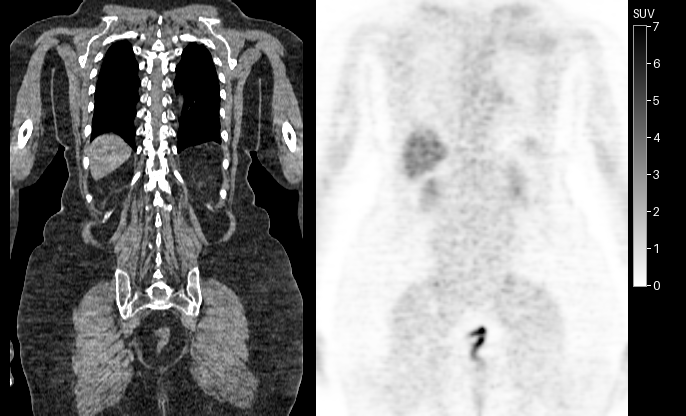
FDG PET/CT, coronal slice; CT on the left, PET in inverted gray scale on the right.
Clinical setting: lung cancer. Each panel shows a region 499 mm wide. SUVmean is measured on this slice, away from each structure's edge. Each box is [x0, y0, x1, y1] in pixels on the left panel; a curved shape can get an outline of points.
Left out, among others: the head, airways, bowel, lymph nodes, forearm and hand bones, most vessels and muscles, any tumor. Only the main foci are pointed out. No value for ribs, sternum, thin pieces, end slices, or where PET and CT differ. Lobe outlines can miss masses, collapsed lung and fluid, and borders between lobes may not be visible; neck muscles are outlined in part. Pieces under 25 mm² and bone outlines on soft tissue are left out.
The plane lies in the back part of the trunk.
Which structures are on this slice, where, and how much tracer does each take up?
| Structure | Location | Uptake |
|---|---|---|
| liver | [88, 135, 130, 179] | mean SUV 3.0 |
| lower lobe of the left lung | [173, 43, 219, 151] | mean SUV 0.6 |
| lower lobe of the right lung | [91, 60, 140, 149] | mean SUV 0.7 |
| upper lobe of the right lung | [100, 41, 133, 72] | mean SUV 0.6 |
| aorta | [178, 96, 182, 106] | - |
| left paraspinal muscles | [162, 193, 196, 284] and [161, 17, 179, 48] | mean SUV 1.0 |
| right paraspinal muscles | [116, 193, 154, 286] and [138, 17, 156, 48] | mean SUV 1.0 |
| left gluteus maximus | [191, 279, 249, 400] | mean SUV 0.9 |
| right gluteus maximus | [74, 281, 129, 415] | mean SUV 0.9 |
| left iliac bone | [186, 266, 201, 314] | mean SUV 1.4 |
| right iliac bone | [115, 268, 129, 318] | mean SUV 1.3 |
| sacrum | [129, 281, 190, 316] | mean SUV 1.0 |
| left humerus | [282, 122, 295, 153] | mean SUV 0.5 |
| right humerus | [18, 120, 31, 149] | mean SUV 0.5 |
| left scapula | outline 200,17 203,19 216,19 217,21 210,26 210,29 214,34 220,34 226,41 229,49 229,57 235,60 235,65 232,68 230,68 228,63 228,51 224,41 216,38 208,26 200,20 | - |
| right scapula | outline 102,17 115,18 109,22 104,33 91,41 84,65 82,66 79,63 79,56 87,51 87,45 91,37 101,34 107,25 106,22 102,20 | - |
| vertebrae (parts of 16 levels) | [158, 17, 160, 23] and [157, 30, 159, 36] and [141, 36, 143, 40] and [172, 36, 176, 42] and [152, 41, 163, 50] and [141, 49, 156, 63] and [158, 51, 173, 65] and [146, 62, 152, 72] and [161, 64, 167, 74] and [147, 81, 150, 89] and [162, 81, 165, 89] and [147, 97, 150, 106] and [162, 99, 165, 106] and [143, 111, 150, 121] and [162, 112, 166, 123] and [143, 124, 151, 145] and [159, 126, 168, 140] and [143, 142, 154, 166] and [157, 142, 168, 164] and [145, 159, 168, 190] and [166, 182, 170, 192] and [144, 184, 148, 190] and [154, 191, 162, 205] and [168, 204, 170, 209] and [155, 214, 160, 226] and [156, 232, 159, 246] and [155, 253, 160, 265] and [154, 270, 161, 276] | mean SUV 1.4 |
| right ribs | outline 126,32 134,32 135,36 133,36 132,38 130,38 129,36 122,36 121,38 115,38 114,40 110,40 106,44 103,44 107,37 121,36 and [133, 45, 140, 53] and [94, 52, 101, 61] and [139, 62, 144, 68] and [90, 69, 95, 78] and [141, 77, 146, 85] and [89, 86, 93, 95] and [141, 92, 146, 102] and [88, 103, 93, 111] and [137, 107, 144, 117] and [85, 126, 90, 136] and [136, 126, 142, 134] and [136, 146, 140, 153] and [83, 157, 87, 168] and [132, 172, 139, 183] and [86, 195, 91, 201] and [103, 212, 111, 220] | - |
| left ribs | [180, 34, 198, 40] and [200, 39, 213, 48] and [174, 47, 181, 55] and [214, 58, 220, 65] and [168, 64, 174, 70] and [218, 73, 224, 81] and [166, 77, 170, 87] and [220, 90, 224, 98] and [166, 94, 170, 104] and [220, 109, 223, 117] and [167, 109, 173, 119] and [168, 127, 174, 136] and [221, 131, 226, 141] and [172, 146, 176, 153] and [223, 159, 227, 168] and [174, 171, 181, 181] and [220, 189, 225, 198] and [207, 204, 210, 207] | - |
Further areas of uptake in the abdomen or pelvis: [158, 328, 168, 348]; peak above the display maximum of SUV 7.